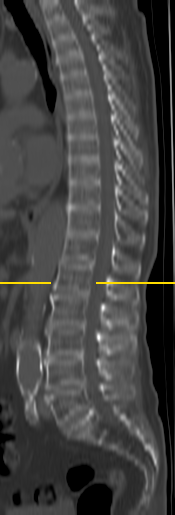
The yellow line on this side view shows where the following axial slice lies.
The slice is at L1.
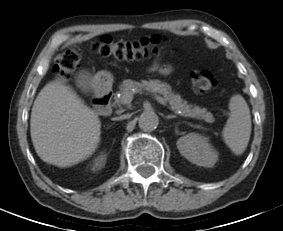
CT, axial slice, soft-tissue window.
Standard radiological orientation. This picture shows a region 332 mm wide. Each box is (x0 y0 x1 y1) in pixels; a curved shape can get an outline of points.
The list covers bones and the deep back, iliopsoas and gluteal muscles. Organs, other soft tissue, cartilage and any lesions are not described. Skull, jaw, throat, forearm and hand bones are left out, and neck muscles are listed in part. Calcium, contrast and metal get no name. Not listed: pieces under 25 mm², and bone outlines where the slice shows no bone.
[{"structure": "L1", "location": "(115 135 179 195)"}, {"structure": "left rib 8", "location": "(238 64 246 73)"}, {"structure": "left rib 9", "location": "(250 85 256 95)"}, {"structure": "left rib 10", "location": "(255 113 259 123)"}, {"structure": "left rib 11", "location": "(243 153 252 167)"}, {"structure": "left rib 12", "location": "(201 184 220 189)"}, {"structure": "right rib 9", "location": "(27 85 33 95)"}, {"structure": "right rib 10", "location": "(23 110 26 120)"}, {"structure": "right rib 11", "location": "(27 149 33 162)"}, {"structure": "right rib 12", "location": "(59 187 71 192)"}, {"structure": "left paraspinal muscles", "location": "(150 186 208 209)"}, {"structure": "right paraspinal muscles", "location": "(79 187 140 211)"}]